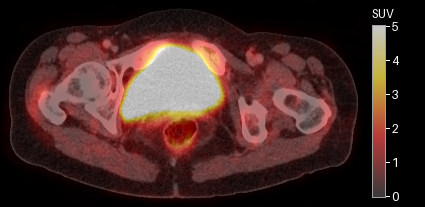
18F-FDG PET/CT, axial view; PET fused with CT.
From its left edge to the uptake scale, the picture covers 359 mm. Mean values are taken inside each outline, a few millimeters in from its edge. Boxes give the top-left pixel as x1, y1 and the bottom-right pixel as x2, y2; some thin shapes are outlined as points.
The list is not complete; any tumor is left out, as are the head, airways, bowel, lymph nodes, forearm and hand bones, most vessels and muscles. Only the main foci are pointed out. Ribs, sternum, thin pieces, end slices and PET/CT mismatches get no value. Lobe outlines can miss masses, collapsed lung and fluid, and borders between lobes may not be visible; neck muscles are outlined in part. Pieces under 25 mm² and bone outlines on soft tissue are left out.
Pelvis.
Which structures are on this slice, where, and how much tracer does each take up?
| Structure | Location | Uptake |
|---|---|---|
| urinary bladder | x1=127 y1=48 x2=223 y2=112 | peak above SUV 5, the top of the scale |
| left femoral artery | x1=257 y1=54 x2=262 y2=61 | - |
| right femoral artery | x1=103 y1=39 x2=109 y2=47 | - |
| right femoral vein | x1=112 y1=45 x2=117 y2=50 | - |
| left gluteus maximus | x1=197 y1=137 x2=317 y2=181 | SUVmean 0.7 |
| right gluteus maximus | x1=46 y1=125 x2=154 y2=180 | SUVmean 0.8 |
| right gluteus medius | x1=32 y1=85 x2=39 y2=98 | - |
| left iliopsoas | x1=267 y1=62 x2=294 y2=84 | SUVmean 0.9 |
| right iliopsoas | x1=75 y1=44 x2=102 y2=58 | SUVmean 0.9 |
| left ischium | x1=238 y1=97 x2=266 y2=143 | SUVmean 1.1 |
| left pubic bone | x1=190 y1=39 x2=225 y2=75 | SUVmean 2.5 |
| right acetabulum, superior pubic ramus and ischium | outline 160,39 172,40 174,46 164,50 148,66 142,69 129,67 123,73 116,133 110,132 86,109 86,104 108,96 117,87 117,76 107,62 128,56 | SUVmean 1.2 |
| left femur | x1=272 y1=87 x2=330 y2=133 | SUVmean 0.6 |
| right femur | x1=38 y1=61 x2=111 y2=123 | SUVmean 0.6 |